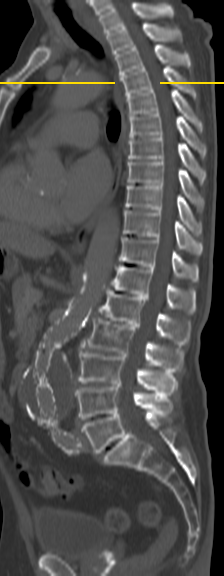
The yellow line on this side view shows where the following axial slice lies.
The line crosses the T4 vertebral body.
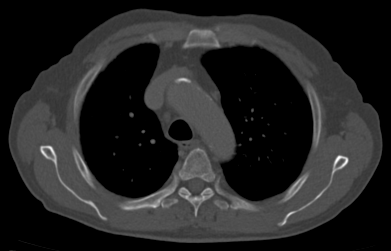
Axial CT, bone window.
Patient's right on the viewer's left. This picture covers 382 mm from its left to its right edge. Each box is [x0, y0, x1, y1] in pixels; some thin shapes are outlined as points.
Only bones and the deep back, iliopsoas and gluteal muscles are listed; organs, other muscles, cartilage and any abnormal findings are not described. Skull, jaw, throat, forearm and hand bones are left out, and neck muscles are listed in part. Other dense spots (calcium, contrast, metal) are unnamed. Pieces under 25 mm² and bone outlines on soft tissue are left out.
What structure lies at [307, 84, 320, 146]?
Left 3rd rib.
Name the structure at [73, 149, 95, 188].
Right 4th rib.
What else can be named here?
Right scapula: outline 43,145 49,145 54,149 58,172 63,182 81,198 91,201 104,219 91,205 79,199 61,183 54,163 40,151
Left 4th rib: [279, 174, 307, 202]
Left deep back muscles: [201, 203, 232, 223]
Part of T5: [162, 198, 176, 206] and [214, 200, 227, 208] and [201, 187, 212, 194] and [179, 187, 190, 194]
Sternum: [185, 29, 218, 47]
T4 vertebra: [179, 147, 213, 182] and [179, 192, 213, 214]
Right 5th rib: outline 175,175 179,180 176,188 158,205 130,209 120,206 163,190 173,182
Left scapula: outline 338,155 347,157 348,161 333,174 328,187 314,201 292,213 280,225 279,223 289,212 311,201 327,185 334,159
Right deep back muscles: [159, 201, 190, 222]
Left 5th rib: [214, 179, 255, 209]
Right 3rd rib: outline 97,64 99,64 99,69 79,101 78,111 74,117 74,98 77,89 85,75